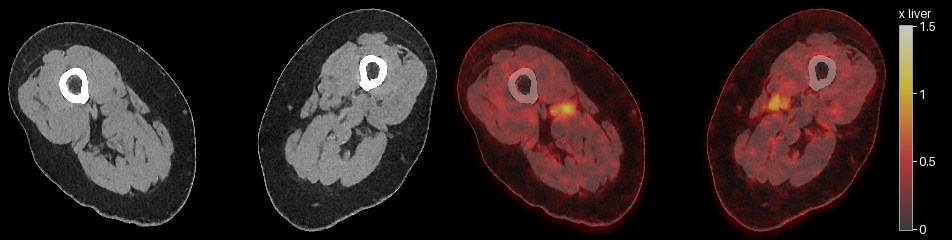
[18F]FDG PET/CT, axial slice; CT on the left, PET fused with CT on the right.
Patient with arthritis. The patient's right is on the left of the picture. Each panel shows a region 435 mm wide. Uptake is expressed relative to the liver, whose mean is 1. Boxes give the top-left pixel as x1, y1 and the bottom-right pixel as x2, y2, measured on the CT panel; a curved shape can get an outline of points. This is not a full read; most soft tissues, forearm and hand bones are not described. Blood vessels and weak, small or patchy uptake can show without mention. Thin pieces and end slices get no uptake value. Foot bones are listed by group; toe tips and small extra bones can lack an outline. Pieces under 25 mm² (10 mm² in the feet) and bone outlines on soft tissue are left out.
Thigh level.
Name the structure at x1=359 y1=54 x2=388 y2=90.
Left femur, mean uptake 0.1 times the liver's.
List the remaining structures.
Right femur: x1=58 y1=66 x2=88 y2=102; mean uptake 0.2 times the liver's